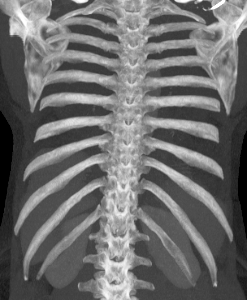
Thick-slab coronal CT projection of the posterior ribs.
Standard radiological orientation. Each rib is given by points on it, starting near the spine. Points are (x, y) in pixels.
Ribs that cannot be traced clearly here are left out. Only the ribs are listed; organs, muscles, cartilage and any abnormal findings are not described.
Right 2nd rib: (81, 10)
Right 3rd rib: (104, 27) (83, 20)
Right 4th rib: (104, 44) (83, 38)
Right 5th rib: (103, 61) (83, 56)
Right 6th rib: (102, 80) (82, 76) (61, 76)
Right 7th rib: (101, 100) (80, 97) (59, 99)
Right 8th rib: (99, 121) (78, 121) (57, 127)
Right 9th rib: (98, 141) (76, 146) (54, 156)
Right 10th rib: (96, 159) (73, 171) (51, 186)
Right 11th rib: (93, 185) (70, 203) (47, 228)
Right 12th rib: (89, 220) (66, 241) (44, 265)
Left 1st rib: (161, 3)
Left 2nd rib: (161, 12) (183, 13) (203, 21)
Left 3rd rib: (162, 28) (183, 26)
Left 4th rib: (162, 46) (183, 43)
Left 5th rib: (162, 62) (183, 60)
Left 6th rib: (160, 82) (181, 80) (202, 81)
Left 7th rib: (159, 102) (180, 100) (201, 101)
Left 8th rib: (157, 123) (178, 125) (199, 129)
Left 9th rib: (155, 144) (176, 150) (196, 159)
Left 10th rib: (153, 162) (173, 175) (192, 188)
Left 11th rib: (151, 186) (170, 203) (188, 227)
Left 12th rib: (147, 220) (166, 242) (186, 268)